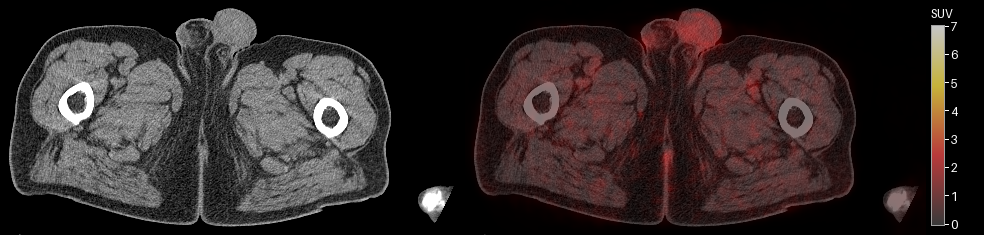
PET/CT with FDG, transverse slice; CT on the left, PET fused with CT on the right.
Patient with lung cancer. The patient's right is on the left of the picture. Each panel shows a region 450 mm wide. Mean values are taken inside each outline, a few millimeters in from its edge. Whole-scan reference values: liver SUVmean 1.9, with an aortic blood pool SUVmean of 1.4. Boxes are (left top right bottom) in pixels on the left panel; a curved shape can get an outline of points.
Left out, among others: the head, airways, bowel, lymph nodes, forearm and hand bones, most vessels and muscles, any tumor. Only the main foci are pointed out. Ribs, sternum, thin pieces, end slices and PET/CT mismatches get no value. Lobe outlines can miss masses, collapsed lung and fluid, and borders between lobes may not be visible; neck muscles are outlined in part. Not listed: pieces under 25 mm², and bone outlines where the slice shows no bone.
Upper thighs.
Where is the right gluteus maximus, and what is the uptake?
At (47 143 155 204); SUVmean about 0.6.
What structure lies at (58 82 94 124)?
Right femur, SUVmean about 0.5.
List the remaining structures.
Left gluteus maximus: (249 152 352 208); SUVmean about 0.6
Left femur: (313 97 347 137); SUVmean about 0.3